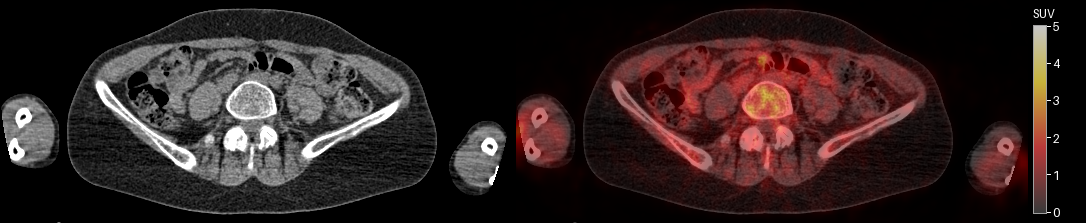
18F-FDG PET/CT, axial slice; left: CT; right: fused PET/CT.
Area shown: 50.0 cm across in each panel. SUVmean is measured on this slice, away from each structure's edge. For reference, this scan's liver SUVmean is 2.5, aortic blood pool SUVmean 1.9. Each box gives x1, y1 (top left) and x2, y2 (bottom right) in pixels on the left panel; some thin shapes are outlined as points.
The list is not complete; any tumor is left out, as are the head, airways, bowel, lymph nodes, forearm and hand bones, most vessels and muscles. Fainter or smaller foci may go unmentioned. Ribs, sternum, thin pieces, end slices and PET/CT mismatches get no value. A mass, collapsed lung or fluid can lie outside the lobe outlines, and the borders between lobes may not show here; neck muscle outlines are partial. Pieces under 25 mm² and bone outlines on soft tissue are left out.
Level of the iliac crests.
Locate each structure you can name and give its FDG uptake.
| Structure | Location | Uptake |
|---|---|---|
| left iliac artery | x1=271 y1=75 x2=282 y2=88 | - |
| right iliac artery | x1=223 y1=72 x2=237 y2=80 | - |
| left iliac vein | x1=246 y1=72 x2=271 y2=85 | - |
| right iliac vein | x1=218 y1=80 x2=233 y2=92 | - |
| left deep back muscles | x1=258 y1=146 x2=299 y2=183 | SUVmean 0.7 |
| right deep back muscles | x1=198 y1=146 x2=245 y2=183 | SUVmean 0.8 |
| right gluteus medius | x1=126 y1=123 x2=157 y2=148 | - |
| left psoas | x1=286 y1=86 x2=320 y2=120 | SUVmean 0.9 |
| right psoas | x1=189 y1=83 x2=222 y2=119 | SUVmean 0.8 |
| left ilium | outline 400,98 397,108 384,120 346,135 311,159 304,159 301,155 301,150 311,141 344,129 | SUVmean 1.1 |
| right ilium | outline 97,80 102,80 123,108 147,129 188,150 196,161 191,171 177,165 142,129 106,105 95,86 | SUVmean 1.2 |
| sacrum | x1=224 y1=131 x2=233 y2=148 and x1=263 y1=126 x2=276 y2=138 | - |
| vertebra | x1=226 y1=82 x2=275 y2=119 and x1=230 y1=130 x2=246 y2=149 and x1=259 y1=131 x2=273 y2=147 | SUVmean 2.3 |